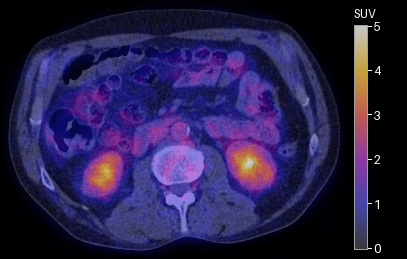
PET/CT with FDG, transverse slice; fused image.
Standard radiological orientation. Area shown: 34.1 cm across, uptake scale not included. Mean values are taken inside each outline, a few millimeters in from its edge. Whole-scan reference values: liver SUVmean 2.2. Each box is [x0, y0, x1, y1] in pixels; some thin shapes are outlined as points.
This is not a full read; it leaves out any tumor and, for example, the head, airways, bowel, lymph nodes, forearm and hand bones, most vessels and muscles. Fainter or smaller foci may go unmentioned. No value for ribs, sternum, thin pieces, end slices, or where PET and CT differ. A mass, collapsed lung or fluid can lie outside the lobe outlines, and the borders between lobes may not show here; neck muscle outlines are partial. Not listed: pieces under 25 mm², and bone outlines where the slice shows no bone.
Abdominal level.
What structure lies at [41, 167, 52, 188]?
Right rib.
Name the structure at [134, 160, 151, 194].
Right psoas, SUVmean about 0.8.
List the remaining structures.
Left psoas: [206, 149, 226, 188]; SUVmean about 0.7
Left kidney: [226, 141, 276, 188]; SUVmean about 2.9, above the liver
Vertebra: [152, 146, 202, 183] and outline 186,194 193,195 194,200 186,206 186,230 183,231 181,230 180,211 176,206 167,203 166,198 169,195 180,198; SUVmean about 1.5
Liver: [46, 129, 51, 142]
Left rib: [309, 134, 317, 153]
Aorta: [170, 121, 189, 140]; SUVmean about 1.7, below the liver
Right deep back muscles: [109, 204, 177, 239]; SUVmean about 0.6
Right kidney: [81, 152, 122, 196]; SUVmean about 3.0, above the liver
Left deep back muscles: [189, 198, 253, 233]; SUVmean about 0.7
Inferior vena cava: [152, 130, 166, 142]
On PET there is increased uptake at [243, 156, 255, 170], in or next to the left kidney (peak over SUV 5, where the scale ends). On PET there is increased uptake at [104, 168, 108, 175], in or next to the right kidney (peak SUV 4.3 in this picture).